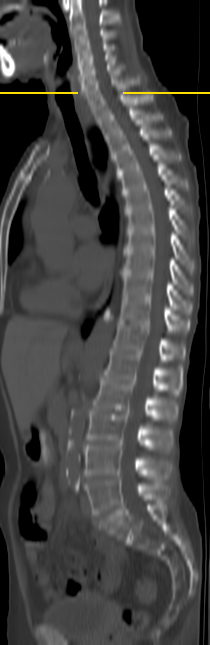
Sagittal CT along the spine; the yellow line, broken over the vertebra, marks the level of the next picture.
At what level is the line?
The line crosses the C7 vertebral body.
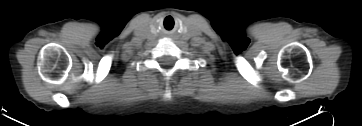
CT, axial slice, soft-tissue window.
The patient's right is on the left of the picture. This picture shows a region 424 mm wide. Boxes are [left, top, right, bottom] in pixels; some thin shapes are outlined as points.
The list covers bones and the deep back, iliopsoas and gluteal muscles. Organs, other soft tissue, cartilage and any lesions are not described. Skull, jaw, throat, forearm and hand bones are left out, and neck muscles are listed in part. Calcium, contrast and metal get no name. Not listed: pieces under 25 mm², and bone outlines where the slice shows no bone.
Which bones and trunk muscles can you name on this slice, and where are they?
C7 vertebra: [141, 40, 190, 56] and [165, 63, 182, 78] and [149, 65, 162, 71]. Part of T1: [177, 59, 198, 69] and [136, 61, 157, 70]. The left clavicle is at [238, 59, 263, 84]. The right clavicle is at [91, 57, 109, 83]. The left humerus is at [277, 43, 312, 81]. The right humerus is at [38, 43, 71, 83]. Left scapula at [276, 89, 293, 99] and [255, 53, 265, 72]. Right scapula: [67, 62, 93, 83] and [53, 93, 68, 105]. Left deep back muscles at [173, 74, 194, 94]. Right deep back muscles at [138, 71, 160, 92]. Left rib: [198, 59, 204, 63].